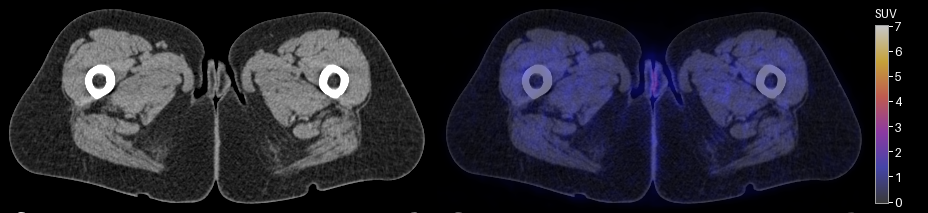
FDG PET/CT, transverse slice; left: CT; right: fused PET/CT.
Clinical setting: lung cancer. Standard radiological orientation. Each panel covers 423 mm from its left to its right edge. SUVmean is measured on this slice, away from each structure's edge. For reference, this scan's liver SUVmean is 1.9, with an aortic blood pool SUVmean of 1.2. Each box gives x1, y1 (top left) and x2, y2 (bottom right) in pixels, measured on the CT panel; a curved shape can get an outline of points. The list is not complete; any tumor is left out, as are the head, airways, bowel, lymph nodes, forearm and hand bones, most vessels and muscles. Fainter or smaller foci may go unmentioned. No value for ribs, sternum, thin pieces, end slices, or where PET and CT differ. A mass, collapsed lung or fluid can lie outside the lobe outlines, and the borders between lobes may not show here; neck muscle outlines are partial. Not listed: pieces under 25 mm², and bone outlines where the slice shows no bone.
Level of the upper thighs, below the pelvic bones.
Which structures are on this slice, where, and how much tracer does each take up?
| Structure | Location | Uptake |
|---|---|---|
| left gluteus maximus | x1=310 y1=117 x2=354 y2=160 | SUVmean 0.7 |
| right gluteus maximus | x1=75 y1=115 x2=149 y2=166 | SUVmean 0.7 |
| left femur | x1=319 y1=64 x2=348 y2=97 | SUVmean 0.7 |
| right femur | x1=85 y1=64 x2=114 y2=98 | SUVmean 0.7 |